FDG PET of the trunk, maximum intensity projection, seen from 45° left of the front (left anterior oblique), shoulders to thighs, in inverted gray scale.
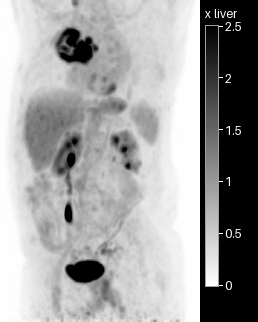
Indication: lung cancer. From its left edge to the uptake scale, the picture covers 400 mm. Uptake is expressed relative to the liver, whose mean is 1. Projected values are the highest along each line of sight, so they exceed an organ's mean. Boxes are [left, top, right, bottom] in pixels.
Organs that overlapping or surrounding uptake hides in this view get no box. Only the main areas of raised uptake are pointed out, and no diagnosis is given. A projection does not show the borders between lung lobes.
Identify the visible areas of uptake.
Visible uptake, head to foot:
Liver: [20, 94, 97, 177]; projected value about 1.2 x the liver's mean
Spleen: [124, 101, 161, 152]; projected value about 0.8 x the liver's mean
Left kidney: [104, 124, 142, 187]; peak above 2.5 times the liver's mean, the top of the scale
Right kidney: [47, 136, 82, 185]; peak above 2.5 times the liver's mean, the top of the scale
Urinary bladder: [62, 259, 106, 285]; peak above 2.5 times the liver's mean, the top of the scale
An area of increased uptake lies in the chest, right of the midline, covering [55, 26, 99, 65]; peak above 2.5 times the liver's mean, the top of the scale.
Further areas of uptake project over the abdomen or pelvis at [63, 204, 72, 222]; peak above 2.5 times the liver's mean, the top of the scale.